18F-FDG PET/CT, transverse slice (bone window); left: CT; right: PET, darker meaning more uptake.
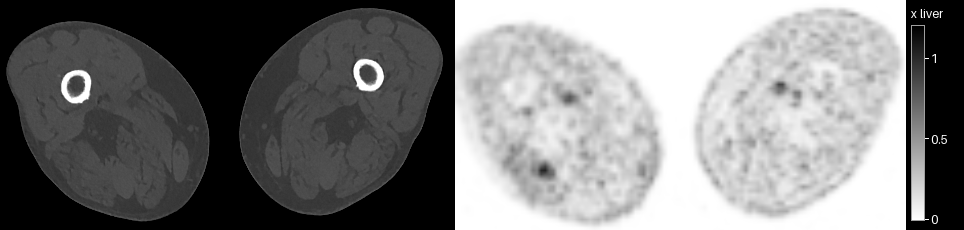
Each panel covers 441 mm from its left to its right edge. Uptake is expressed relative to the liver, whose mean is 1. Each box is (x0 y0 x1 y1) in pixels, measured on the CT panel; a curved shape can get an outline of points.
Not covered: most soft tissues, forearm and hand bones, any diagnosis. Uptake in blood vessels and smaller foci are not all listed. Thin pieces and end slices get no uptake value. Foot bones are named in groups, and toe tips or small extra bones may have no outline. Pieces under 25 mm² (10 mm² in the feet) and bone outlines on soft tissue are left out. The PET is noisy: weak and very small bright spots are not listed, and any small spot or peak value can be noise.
Thigh level.
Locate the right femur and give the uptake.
At (61 67 91 103); mean uptake 0.1 times the liver's.
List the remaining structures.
Left femur: (353 57 384 91); mean uptake 0.1 times the liver's